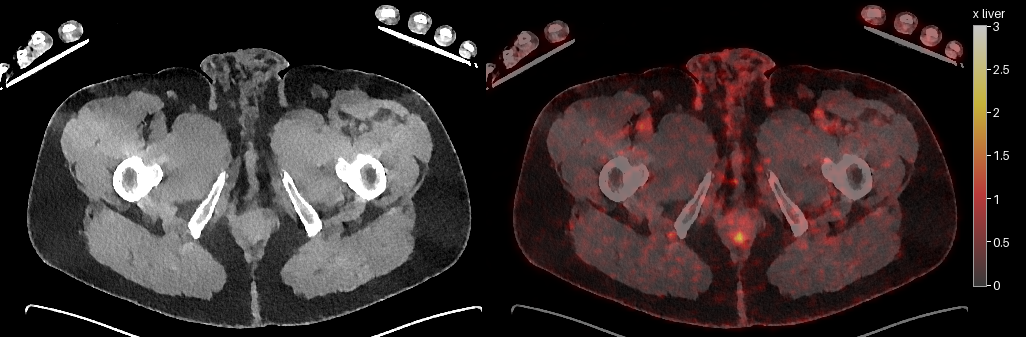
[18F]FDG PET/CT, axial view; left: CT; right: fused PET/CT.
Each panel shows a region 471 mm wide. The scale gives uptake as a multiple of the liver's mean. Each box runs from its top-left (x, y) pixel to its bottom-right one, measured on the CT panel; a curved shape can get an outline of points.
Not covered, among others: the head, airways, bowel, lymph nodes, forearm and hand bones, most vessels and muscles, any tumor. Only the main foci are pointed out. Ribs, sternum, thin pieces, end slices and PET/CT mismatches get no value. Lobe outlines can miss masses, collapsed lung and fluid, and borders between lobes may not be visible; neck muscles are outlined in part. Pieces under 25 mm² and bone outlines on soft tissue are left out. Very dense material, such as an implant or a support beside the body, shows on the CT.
Pelvic level.
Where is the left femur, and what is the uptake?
At (336, 154) to (386, 199); mean uptake 0.2 times the liver's.
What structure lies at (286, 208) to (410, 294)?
Left gluteus maximus, mean uptake 0.2 times the liver's.
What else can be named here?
Right gluteus maximus: (89, 211) to (222, 294); mean uptake 0.2 times the liver's
Right inferior pubic (ischiopubic) ramus and ischium: outline (219, 177) (221, 188) (211, 216) (195, 237) (190, 229) (190, 221) (209, 197); mean uptake 0.2 times the liver's
Right femur: (112, 155) to (162, 200); mean uptake 0.2 times the liver's
Left inferior pubic (ischiopubic) ramus and ischium: outline (284, 174) (291, 178) (298, 194) (312, 207) (320, 221) (320, 228) (314, 235) (308, 235) (288, 196); mean uptake 0.4 times the liver's